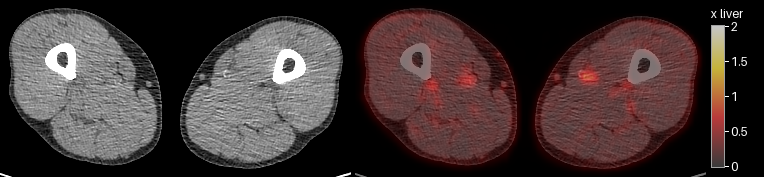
[18F]FDG PET/CT, axial slice; left: CT; right: fused PET/CT.
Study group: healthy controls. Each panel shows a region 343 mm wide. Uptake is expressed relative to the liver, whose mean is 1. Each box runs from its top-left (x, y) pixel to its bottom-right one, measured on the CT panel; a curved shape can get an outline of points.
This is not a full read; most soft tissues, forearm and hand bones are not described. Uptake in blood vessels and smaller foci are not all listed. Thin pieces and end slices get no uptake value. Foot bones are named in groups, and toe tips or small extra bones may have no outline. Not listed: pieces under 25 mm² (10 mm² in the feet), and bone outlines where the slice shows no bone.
Thighs.
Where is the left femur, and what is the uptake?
At (273, 48) to (305, 83); mean uptake 0.1 times the liver's.
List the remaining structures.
Right femur: (45, 43) to (76, 79); mean uptake 0.1 times the liver's